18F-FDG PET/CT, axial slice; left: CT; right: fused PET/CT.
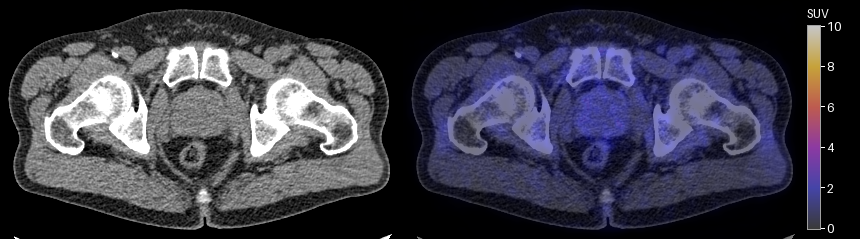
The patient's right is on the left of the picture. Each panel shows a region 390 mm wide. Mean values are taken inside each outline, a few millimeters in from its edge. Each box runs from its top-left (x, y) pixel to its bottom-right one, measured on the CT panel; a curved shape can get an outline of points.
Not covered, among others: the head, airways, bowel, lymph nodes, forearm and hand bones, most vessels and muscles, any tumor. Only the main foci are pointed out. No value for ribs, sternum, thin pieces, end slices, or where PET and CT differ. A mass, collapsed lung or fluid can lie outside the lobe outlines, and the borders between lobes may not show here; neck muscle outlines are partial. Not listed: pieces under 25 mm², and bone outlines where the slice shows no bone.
Pelvic level.
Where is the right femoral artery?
At (112, 48) to (120, 56).
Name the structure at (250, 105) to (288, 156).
Left acetabulum and ischium, SUVmean about 1.2.
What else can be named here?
Right pubic bone: (163, 46) to (197, 87); SUVmean about 1.6
Right femur: (44, 75) to (130, 154); SUVmean about 0.7
Right acetabulum and ischium: (109, 97) to (148, 153); SUVmean about 1.2
Right gluteus maximus: (32, 153) to (183, 210); SUVmean about 0.6
Left pubic bone: (201, 48) to (231, 87); SUVmean about 1.5
Left femoral vein: (264, 48) to (279, 62)
Left iliopsoas: (291, 57) to (330, 95); SUVmean about 1.1
Left femur: (267, 78) to (357, 154); SUVmean about 0.7
Right iliopsoas: (78, 54) to (112, 76); SUVmean about 1.0
Left gluteus maximus: (221, 149) to (374, 208); SUVmean about 0.6
Left femoral artery: (280, 46) to (291, 58)
Right femoral vein: (121, 46) to (136, 59)
Coccyx or lowest sacrum: (198, 189) to (208, 201)